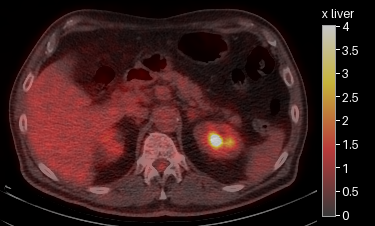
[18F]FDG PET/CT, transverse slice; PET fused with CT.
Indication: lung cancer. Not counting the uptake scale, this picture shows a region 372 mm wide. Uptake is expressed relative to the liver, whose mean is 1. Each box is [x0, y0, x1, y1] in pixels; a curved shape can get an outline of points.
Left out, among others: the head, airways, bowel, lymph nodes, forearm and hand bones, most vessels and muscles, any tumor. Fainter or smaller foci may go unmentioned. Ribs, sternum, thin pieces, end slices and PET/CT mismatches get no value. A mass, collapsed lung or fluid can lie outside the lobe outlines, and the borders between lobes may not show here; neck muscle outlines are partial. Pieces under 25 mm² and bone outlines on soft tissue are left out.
Abdomen.
Structures:
Left adrenal gland: [186, 107, 199, 122]
Right adrenal gland: [135, 119, 139, 123]
Gallbladder: [71, 59, 89, 79]
Left kidney: [193, 121, 242, 158]; mean uptake 2.0 times the liver's
Right kidney: [95, 132, 123, 160]
Liver: [27, 56, 136, 186]; here 1.1 times the whole liver's mean
Pancreas: outline 170,71 175,71 196,84 203,96 201,97 213,110 200,108 194,99 184,100 179,95 178,88 165,78 and [220, 109, 241, 127]; mean uptake 0.7 times the liver's
Spleen: [245, 128, 285, 178]; mean uptake 0.6 times the liver's
Stomach: [178, 32, 228, 64] and [132, 52, 172, 83]; mean uptake 0.3 times the liver's
Aorta: [154, 106, 179, 131]; mean uptake 0.8 times the liver's
Inferior vena cava: [127, 106, 148, 118]
Portal and splenic vein: [119, 92, 136, 102] and [188, 101, 195, 105]
Left deep back muscles: [168, 177, 220, 203]; mean uptake 0.3 times the liver's
Right deep back muscles: [107, 179, 157, 203]; mean uptake 0.3 times the liver's
Vertebrae (parts of two levels): [142, 133, 181, 183] and [161, 192, 165, 198]; mean uptake 0.7 times the liver's
Right ribs: [23, 73, 32, 90] and [19, 114, 26, 130] and [137, 161, 142, 168] and [38, 163, 56, 180] and [89, 188, 108, 193]
Left ribs: [283, 68, 292, 85] and [292, 106, 298, 121] and [275, 152, 287, 169] and [181, 158, 184, 165] and [223, 185, 243, 191]
On PET there is increased uptake at [208, 132, 233, 148], in or next to the left kidney (peak over 4 x liver, where the scale ends).